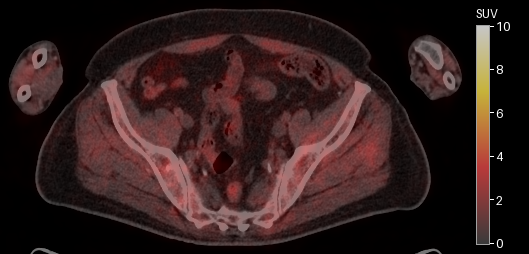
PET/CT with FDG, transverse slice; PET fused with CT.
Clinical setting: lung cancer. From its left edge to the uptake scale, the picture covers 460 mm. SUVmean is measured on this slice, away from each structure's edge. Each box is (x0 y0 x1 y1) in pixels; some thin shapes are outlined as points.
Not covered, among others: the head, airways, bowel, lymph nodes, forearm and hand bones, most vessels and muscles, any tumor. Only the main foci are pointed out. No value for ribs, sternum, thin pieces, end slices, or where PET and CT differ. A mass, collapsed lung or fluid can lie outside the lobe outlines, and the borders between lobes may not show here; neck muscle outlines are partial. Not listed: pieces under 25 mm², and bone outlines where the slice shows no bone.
Pelvis.
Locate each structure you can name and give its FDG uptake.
| Structure | Location | Uptake |
|---|---|---|
| left iliac artery | (281 111 290 121) | - |
| right iliac artery | (174 108 182 116) | - |
| left iliac vein | (272 120 285 136) | - |
| right iliac vein | (180 114 193 127) | - |
| left gluteus maximus | outline 374,174 383,175 383,184 377,190 305,221 281,227 284,217 314,197 | SUVmean 1.0 |
| right gluteus maximus | outline 78,169 122,183 176,209 191,223 191,228 177,227 125,202 101,195 81,182 | SUVmean 0.8 |
| left gluteus medius | outline 378,108 385,108 388,112 387,147 382,161 362,173 312,190 315,177 368,134 | SUVmean 1.6 |
| right gluteus medius | outline 84,108 88,109 108,147 154,177 157,190 146,190 116,174 98,173 83,164 78,153 77,117 | SUVmean 1.1 |
| left gluteus minimus | outline 366,95 373,99 374,111 362,136 336,158 324,161 324,157 354,127 | SUVmean 1.2 |
| right gluteus minimus | outline 97,95 105,102 114,130 142,157 143,164 121,153 107,141 95,119 | SUVmean 1.2 |
| left iliopsoas | (287 88 353 145) | SUVmean 1.2 |
| right iliopsoas | (123 97 179 145) | SUVmean 1.2 |
| left ilium | outline 355,82 367,85 370,90 360,102 350,131 336,147 323,155 303,183 299,195 283,210 278,204 278,196 286,163 295,149 319,142 332,130 354,98 | SUVmean 1.6 |
| right ilium | outline 107,80 116,80 117,96 134,130 154,145 170,149 176,155 186,186 185,207 177,207 169,199 146,157 130,147 115,127 106,92 101,87 101,83 | SUVmean 1.6 |
| sacrum | outline 180,162 190,174 200,204 215,212 223,206 237,212 257,212 265,208 282,168 276,194 279,216 270,227 249,221 243,231 234,224 227,224 225,230 221,230 214,221 197,227 186,216 189,197 | SUVmean 1.3 |